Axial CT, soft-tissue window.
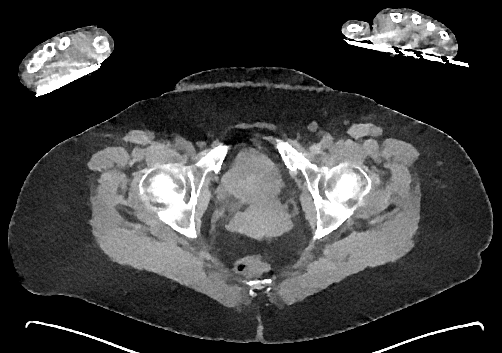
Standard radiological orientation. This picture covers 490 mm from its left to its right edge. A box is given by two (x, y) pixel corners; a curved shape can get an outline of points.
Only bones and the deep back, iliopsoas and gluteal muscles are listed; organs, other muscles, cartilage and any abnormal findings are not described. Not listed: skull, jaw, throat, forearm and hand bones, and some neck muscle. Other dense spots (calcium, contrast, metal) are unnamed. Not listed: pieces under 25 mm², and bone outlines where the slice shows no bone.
The slice passes through the pelvis.
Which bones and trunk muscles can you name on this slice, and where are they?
| Structure | Location |
|---|---|
| left hip bone | outline (262, 135) (286, 141) (310, 164) (319, 169) (324, 167) (326, 171) (318, 180) (318, 192) (322, 198) (350, 209) (349, 217) (313, 241) (318, 216) (304, 175) (298, 168) (295, 171) (288, 169) (273, 147) (262, 140) |
| right hip bone around the acetabulum | outline (232, 140) (234, 145) (220, 169) (206, 178) (198, 192) (194, 207) (197, 235) (187, 237) (167, 225) (158, 213) (186, 201) (192, 191) (184, 169) (198, 163) (216, 144) |
| coccyx or lowest sacrum | (249, 279)-(271, 291) |
| left femur | (325, 163)-(374, 209) |
| right femur | (138, 164)-(185, 211) |
| left gluteus maximus | outline (406, 208) (413, 208) (416, 224) (407, 246) (396, 255) (361, 267) (299, 300) (286, 301) (281, 297) (280, 285) (319, 258) (329, 247) (352, 234) (388, 221) |
| right gluteus maximus | outline (100, 217) (117, 227) (188, 251) (231, 282) (237, 288) (239, 300) (231, 306) (156, 270) (114, 257) (98, 240) |
| left gluteus medius | (375, 208)-(396, 221) |
| right gluteus medius | (95, 184)-(133, 226) |
| right gluteus minimus | (121, 197)-(153, 220) |
| left iliopsoas | (329, 139)-(364, 163) |
| right iliopsoas | (146, 142)-(177, 160) |